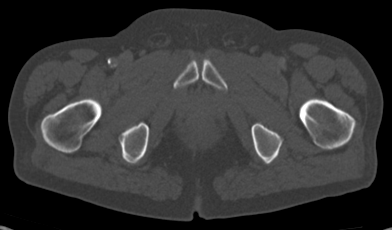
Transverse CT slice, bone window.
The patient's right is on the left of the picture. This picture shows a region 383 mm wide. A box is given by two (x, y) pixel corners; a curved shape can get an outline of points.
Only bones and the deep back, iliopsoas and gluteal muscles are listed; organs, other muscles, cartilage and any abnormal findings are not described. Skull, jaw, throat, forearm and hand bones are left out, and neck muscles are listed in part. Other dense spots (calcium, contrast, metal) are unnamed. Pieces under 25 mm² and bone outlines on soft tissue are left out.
The slice passes through the pelvis.
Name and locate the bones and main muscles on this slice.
On this slice:
Left ischium: (251, 123)-(282, 163)
Left pubis: (201, 58)-(226, 92)
Right ischium: (118, 123)-(148, 163)
Right pubis: (174, 60)-(199, 88)
Left femur: (299, 98)-(355, 149)
Right femur: (41, 98)-(102, 152)
Left gluteus maximus: (218, 150)-(360, 199)
Right gluteus maximus: (40, 152)-(179, 199)
Left iliopsoas muscle: (292, 72)-(313, 97)
Right iliopsoas muscle: (81, 67)-(105, 94)